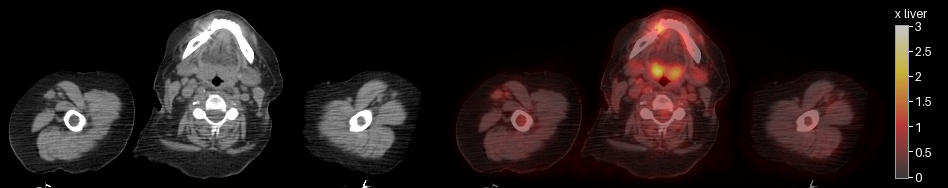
18F-FDG PET/CT, transverse slice; CT on the left, PET fused with CT on the right.
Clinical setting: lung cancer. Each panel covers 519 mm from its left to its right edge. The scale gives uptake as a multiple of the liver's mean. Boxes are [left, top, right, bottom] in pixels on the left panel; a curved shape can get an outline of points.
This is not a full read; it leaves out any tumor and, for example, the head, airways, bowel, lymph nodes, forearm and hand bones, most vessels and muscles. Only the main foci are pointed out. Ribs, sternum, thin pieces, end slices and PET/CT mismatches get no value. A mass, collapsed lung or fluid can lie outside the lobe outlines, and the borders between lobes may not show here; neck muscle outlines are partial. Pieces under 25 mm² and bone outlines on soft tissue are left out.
Level of the middle cervical spine.
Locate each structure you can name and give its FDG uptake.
Left humerus, [350, 110, 372, 131], mean uptake 0.5 times the liver's. Right humerus [64, 109, 83, 130]: mean uptake 0.7 times the liver's. The cervical vertebrae (parts of two levels) are at [193, 95, 225, 108] and outline 197,108 214,123 220,122 232,108 237,114 232,119 226,118 218,128 217,133 215,131 212,133 211,124 204,118 194,115 194,111.
Focal uptake at the level of the middle of the neck, near the midline, in front of the spine, at [204, 63, 218, 77]: peak uptake 2.5 times the liver's mean. Focal uptake at the level of the middle of the neck, left of the midline, in front of the spine, at [221, 67, 234, 79]: peak uptake 1.8 times the liver's mean. A focus of increased uptake lies at the level of the middle of the neck, over 4 cm in front of the spine, near the midline, at [208, 24, 216, 32]; peak uptake 1.6 times the liver's mean.